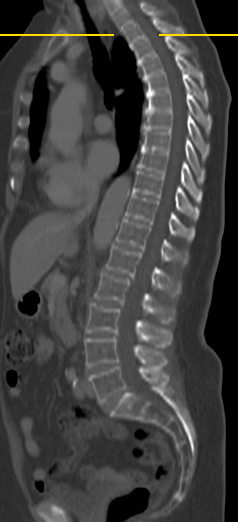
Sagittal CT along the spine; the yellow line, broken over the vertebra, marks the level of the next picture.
The line crosses the T2 vertebral body.
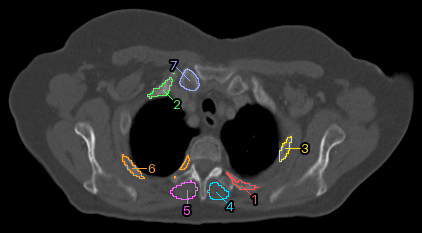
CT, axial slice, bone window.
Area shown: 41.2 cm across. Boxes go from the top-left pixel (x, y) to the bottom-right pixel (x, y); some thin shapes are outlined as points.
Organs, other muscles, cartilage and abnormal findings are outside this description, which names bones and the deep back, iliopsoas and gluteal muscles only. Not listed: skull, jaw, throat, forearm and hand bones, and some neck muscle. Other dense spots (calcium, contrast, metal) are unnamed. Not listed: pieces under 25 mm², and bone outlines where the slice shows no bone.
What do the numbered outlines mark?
1: left rib 3
2: right rib 1
3: left rib 2
4: left paraspinal muscles
5: right paraspinal muscles
6: right rib 3
7: right clavicle
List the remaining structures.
T2: (190, 136) to (220, 161) and (199, 176) to (209, 198)
Part of T3: (175, 163) to (200, 184) and (209, 166) to (232, 189)
Left rib 1: (253, 79) to (275, 110)
Right rib 2: (121, 113) to (131, 135)
Sternum: (191, 64) to (235, 82)
Left clavicle: (227, 75) to (248, 93)
Left scapula: outline (331, 125) (338, 126) (344, 138) (329, 152) (329, 164) (323, 176) (326, 189) (316, 195) (317, 184) (309, 178) (295, 186) (291, 183) (275, 199) (272, 198) (274, 191) (300, 178) (316, 160) (321, 139)
Right scapula: outline (81, 121) (88, 122) (93, 128) (95, 156) (102, 169) (132, 186) (133, 196) (117, 185) (113, 176) (108, 180) (103, 175) (98, 176) (96, 193) (85, 187) (84, 183) (91, 177) (91, 166) (86, 143) (74, 131) (75, 125)